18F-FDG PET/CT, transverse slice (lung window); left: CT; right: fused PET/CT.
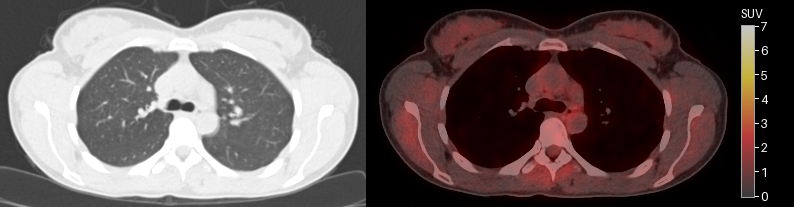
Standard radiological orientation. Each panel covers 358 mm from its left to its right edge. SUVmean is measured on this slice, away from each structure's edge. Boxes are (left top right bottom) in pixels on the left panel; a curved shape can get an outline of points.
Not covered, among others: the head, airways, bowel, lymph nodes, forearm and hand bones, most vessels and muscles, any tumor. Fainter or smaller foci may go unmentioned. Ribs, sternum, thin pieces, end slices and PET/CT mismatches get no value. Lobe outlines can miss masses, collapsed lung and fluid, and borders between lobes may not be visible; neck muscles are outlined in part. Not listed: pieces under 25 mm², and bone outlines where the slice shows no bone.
Chest.
Left lower lobe (202 134 275 170): SUVmean 0.5. Right lower lobe outline 168,125 168,135 162,146 139,163 112,166 95,157 138,144: SUVmean 0.5. Left upper lobe, (189 48 293 157), SUVmean 0.4. The right upper lobe is at (77 47 178 155), SUVmean 0.4. The aorta is at (169 65 196 92) and (195 111 218 132), SUVmean 1.1. Left deep back muscles (188 165 219 186): SUVmean 1.3. The right deep back muscles are at (149 167 179 186), SUVmean 1.6. The left scapula is at outline 325,105 332,106 332,110 320,122 319,141 302,168 302,178 285,185 298,172 314,148 318,137 319,112. Right scapula at outline 37,101 45,104 48,109 50,137 56,152 67,168 79,176 80,183 64,175 64,166 52,149 48,138 47,119 35,107. The sternum is at (169 39 196 50). Vertebrae (parts of two levels): (169 119 198 146) and (166 150 178 160) and (186 151 199 160) and (168 158 201 178) and (152 164 162 172). Right ribs at (124 39 139 47) and (71 88 77 109) and (69 125 76 143) and outline 167,141 168,151 145,174 132,174 132,168 155,155 and (83 153 108 172). Left ribs: (226 44 249 55) and (294 92 301 113) and (291 131 298 150) and (196 142 233 174) and (259 161 281 177).